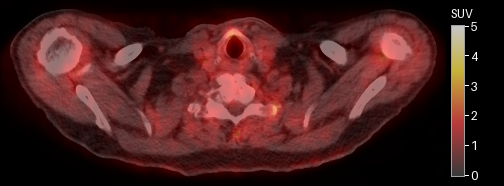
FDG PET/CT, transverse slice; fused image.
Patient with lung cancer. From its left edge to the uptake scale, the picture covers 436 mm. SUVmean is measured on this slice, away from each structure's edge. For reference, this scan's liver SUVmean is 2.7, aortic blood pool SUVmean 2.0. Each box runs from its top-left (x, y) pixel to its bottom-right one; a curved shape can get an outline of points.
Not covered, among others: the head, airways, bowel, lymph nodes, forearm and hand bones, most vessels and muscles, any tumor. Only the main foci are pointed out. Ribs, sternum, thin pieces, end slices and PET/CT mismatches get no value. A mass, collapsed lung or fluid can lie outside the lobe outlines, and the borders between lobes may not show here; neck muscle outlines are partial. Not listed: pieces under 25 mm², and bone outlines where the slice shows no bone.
The slice passes through the lower neck.
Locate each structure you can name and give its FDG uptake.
On this slice:
- Left lobe of the thyroid: (254, 44) to (261, 62)
- Right lobe of the thyroid: (205, 46) to (218, 64)
- Left paraspinal muscles (part): (241, 117) to (274, 143); mean SUV 1.4
- Right paraspinal muscles (part): (195, 118) to (226, 143); mean SUV 1.1
- Left clavicle: (320, 40) to (345, 63); mean SUV 0.5
- Right clavicle: (115, 43) to (142, 64); mean SUV 0.5
- Left humerus: (376, 29) to (412, 65); mean SUV 1.4
- Right humerus: (37, 28) to (82, 75); mean SUV 0.8
- Left scapula: outline (381, 76) (385, 77) (385, 82) (380, 90) (363, 106) (356, 117) (349, 118) (365, 89) and (344, 51) to (353, 64); mean SUV 0.8
- Right scapula: outline (78, 85) (88, 88) (110, 131) (98, 125) (93, 111) (78, 96) (76, 91) and (73, 54) to (116, 78); mean SUV 0.8
- Vertebrae (parts of two levels): (201, 74) to (254, 102) and (195, 100) to (275, 122); mean SUV 1.6
- Right rib: (188, 103) to (198, 110)